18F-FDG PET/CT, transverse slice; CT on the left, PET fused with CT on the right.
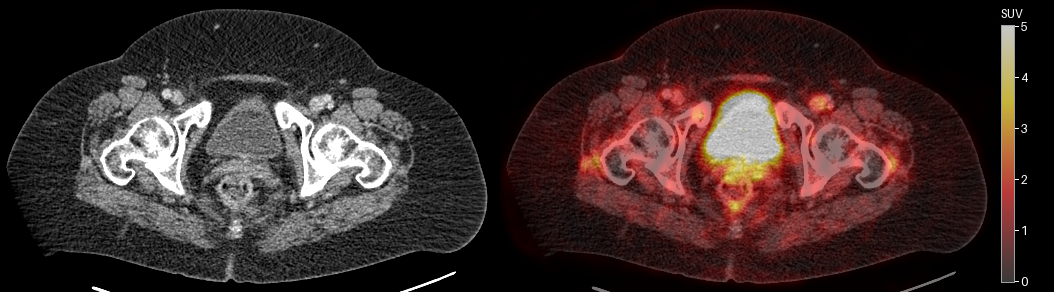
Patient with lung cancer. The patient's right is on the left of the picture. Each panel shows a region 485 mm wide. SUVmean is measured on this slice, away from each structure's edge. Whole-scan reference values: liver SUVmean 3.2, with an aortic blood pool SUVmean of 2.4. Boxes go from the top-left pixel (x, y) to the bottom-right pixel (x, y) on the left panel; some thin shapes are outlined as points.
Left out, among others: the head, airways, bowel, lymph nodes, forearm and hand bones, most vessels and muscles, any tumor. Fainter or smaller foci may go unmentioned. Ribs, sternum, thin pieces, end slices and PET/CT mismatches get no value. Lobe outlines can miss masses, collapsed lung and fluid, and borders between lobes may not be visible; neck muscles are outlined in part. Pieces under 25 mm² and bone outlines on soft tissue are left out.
Pelvis.
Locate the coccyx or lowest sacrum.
At (231, 226) to (240, 236).
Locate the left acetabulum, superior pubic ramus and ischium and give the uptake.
Outline (278, 101) (287, 103) (313, 123) (308, 138) (310, 153) (313, 148) (317, 157) (339, 169) (320, 190) (307, 196) (300, 196) (304, 182) (301, 129) (297, 125) (294, 128) (280, 127) (274, 113); SUVmean about 1.2.
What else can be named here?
Right femur: (100, 117) to (174, 184); SUVmean about 0.8
Urinary bladder: (206, 96) to (281, 158); peak over SUV 5, where the scale ends
Left femoral vein: (309, 97) to (323, 110)
Left gluteus maximus: outline (392, 183) (400, 186) (396, 201) (359, 224) (274, 253) (264, 250) (261, 245) (261, 238) (269, 226) (301, 209) (373, 194); SUVmean about 0.8
Right gluteus maximus: outline (87, 177) (191, 215) (207, 228) (207, 244) (178, 241) (98, 207) (81, 191); SUVmean about 0.8
Left iliopsoas: (334, 106) to (365, 133); SUVmean about 1.1
Right femoral artery: (161, 89) to (170, 97)
Right femoral vein: (171, 91) to (183, 104)
Left femur: (312, 123) to (391, 187); SUVmean about 0.7
Right acetabulum, superior pubic ramus and ischium: outline (201, 101) (210, 101) (211, 116) (203, 127) (194, 127) (185, 135) (179, 171) (183, 193) (178, 194) (161, 185) (146, 163) (177, 148) (178, 132) (171, 118) (173, 120); SUVmean about 1.4
Right iliopsoas: (135, 94) to (162, 113); SUVmean about 1.2